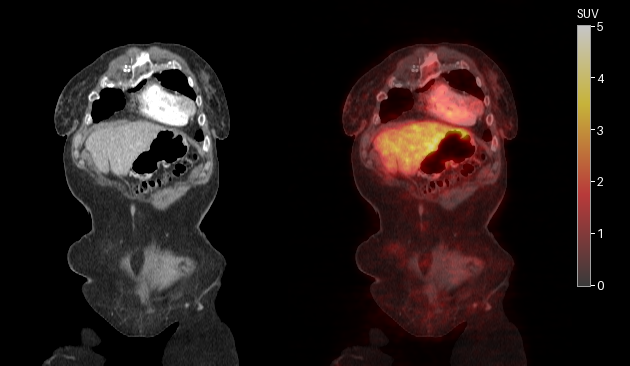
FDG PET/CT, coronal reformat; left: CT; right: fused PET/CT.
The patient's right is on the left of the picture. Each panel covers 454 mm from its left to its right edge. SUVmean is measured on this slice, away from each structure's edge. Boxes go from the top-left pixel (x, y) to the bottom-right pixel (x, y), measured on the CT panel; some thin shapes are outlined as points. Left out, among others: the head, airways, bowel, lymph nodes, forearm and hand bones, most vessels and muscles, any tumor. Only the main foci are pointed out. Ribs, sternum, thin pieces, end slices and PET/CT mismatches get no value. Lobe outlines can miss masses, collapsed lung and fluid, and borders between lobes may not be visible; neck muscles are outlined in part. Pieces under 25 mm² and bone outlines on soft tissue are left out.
The plane lies in the front part of the trunk.
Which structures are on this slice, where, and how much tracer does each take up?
[{"structure": "liver", "location": "(86, 122) to (164, 174)", "uptake": "SUVmean about 2.9"}, {"structure": "left lower lobe", "location": "(196, 133) to (201, 140)"}, {"structure": "right middle lobe", "location": "(92, 90) to (124, 121)", "uptake": "SUVmean about 0.4, well below the liver"}, {"structure": "left upper lobe", "location": "(158, 71) to (194, 98)", "uptake": "SUVmean about 0.5, well below the liver"}, {"structure": "stomach", "location": "(131, 130) to (188, 174)", "uptake": "SUVmean about 1.1, well below the liver"}, {"structure": "myocardium", "location": "(177, 98) to (194, 117)"}, {"structure": "right ventricle", "location": "(142, 86) to (187, 125)", "uptake": "SUVmean about 1.9, below the liver"}, {"structure": "sternum", "location": "(131, 54) to (152, 85)"}, {"structure": "right ribs", "location": "(101, 77) to (105, 87) and (89, 92) to (99, 100) and (85, 114) to (91, 123)"}, {"structure": "left ribs", "location": "(172, 60) to (182, 67) and (188, 79) to (191, 85) and (196, 98) to (199, 104) and (198, 114) to (203, 125) and (203, 137) to (208, 151)"}]